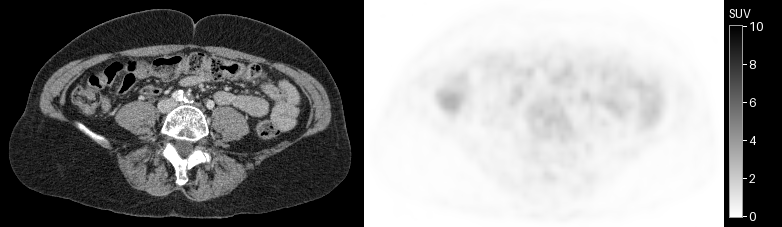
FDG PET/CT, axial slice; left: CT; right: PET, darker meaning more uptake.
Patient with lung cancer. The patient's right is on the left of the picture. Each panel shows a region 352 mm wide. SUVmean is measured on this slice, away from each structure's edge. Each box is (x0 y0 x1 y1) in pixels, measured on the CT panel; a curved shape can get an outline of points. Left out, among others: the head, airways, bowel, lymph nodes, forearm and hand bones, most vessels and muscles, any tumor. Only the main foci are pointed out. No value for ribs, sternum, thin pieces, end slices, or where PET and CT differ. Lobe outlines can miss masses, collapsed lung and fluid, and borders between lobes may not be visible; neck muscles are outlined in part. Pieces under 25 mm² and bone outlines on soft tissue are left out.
Lower abdomen, at the iliac crests.
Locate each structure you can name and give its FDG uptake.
Outlined structures:
- Left common iliac artery: (185 93 194 103)
- Right common iliac artery: (171 90 184 100)
- Right common iliac vein: (158 101 170 112)
- Left deep back muscles: (189 161 244 199); SUVmean about 0.6
- Right deep back muscles: (120 152 173 194); SUVmean about 0.5
- Left psoas: (212 107 245 140); SUVmean about 0.8
- Right psoas: (117 101 156 134); SUVmean about 0.8
- Right ilium: (75 121 108 146)
- Vertebrae (parts of two levels): (162 106 207 140) and (163 146 187 183) and (188 152 205 168) and (205 152 210 160); SUVmean about 1.7